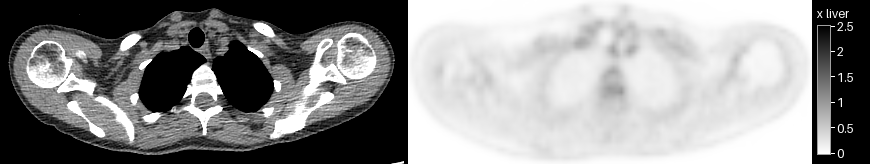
18F-FDG PET/CT, transverse slice; left: CT; right: PET, darker meaning more uptake.
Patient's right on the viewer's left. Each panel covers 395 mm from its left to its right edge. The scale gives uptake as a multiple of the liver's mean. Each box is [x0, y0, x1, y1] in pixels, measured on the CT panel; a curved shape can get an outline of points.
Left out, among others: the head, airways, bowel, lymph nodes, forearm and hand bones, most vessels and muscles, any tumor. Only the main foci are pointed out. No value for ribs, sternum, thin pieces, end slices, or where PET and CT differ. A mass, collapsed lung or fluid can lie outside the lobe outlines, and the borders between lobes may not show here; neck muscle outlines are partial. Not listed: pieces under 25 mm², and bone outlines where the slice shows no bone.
Lower neck and top of the chest.
| Structure | Location | Uptake |
|---|---|---|
| left upper lobe | [214, 47, 270, 109] | mean uptake 0.2 times the liver's |
| right upper lobe | [142, 47, 203, 109] | mean uptake 0.2 times the liver's |
| right thyroid lobe | [183, 21, 194, 30] | - |
| left deep back muscles | [209, 114, 235, 133] | mean uptake 0.3 times the liver's |
| right deep back muscles | [170, 114, 200, 133] | mean uptake 0.3 times the liver's |
| left clavicle | [254, 23, 274, 36] | - |
| right clavicle | [120, 34, 139, 50] | - |
| left humerus | [336, 33, 376, 79] | mean uptake 0.1 times the liver's |
| right humerus | [27, 41, 72, 87] | mean uptake 0.2 times the liver's |
| left scapula | outline 325,39 332,43 320,62 325,65 334,63 345,82 325,81 321,86 333,95 332,99 314,109 300,128 274,136 276,118 291,117 313,102 314,97 306,94 304,89 311,82 310,70 318,46 | mean uptake 0.3 times the liver's |
| right scapula | outline 71,72 94,83 91,93 94,99 100,97 126,115 132,123 131,138 118,113 107,102 99,102 75,90 57,91 and outline 73,100 78,100 83,112 102,129 103,136 95,134 90,129 88,122 67,106 and [76, 51, 84, 58] | mean uptake 0.4 times the liver's |
| vertebrae (parts of two levels) | [192, 66, 214, 82] and [192, 81, 217, 100] and outline 187,106 192,106 203,112 216,106 222,108 208,118 205,134 203,134 201,120 187,110 | - |
| right ribs | [139, 60, 151, 68] and [185, 86, 190, 95] and [130, 94, 137, 102] and [143, 113, 160, 122] | - |
| left ribs | [249, 46, 262, 56] and [275, 80, 280, 90] and [264, 108, 272, 116] | - |